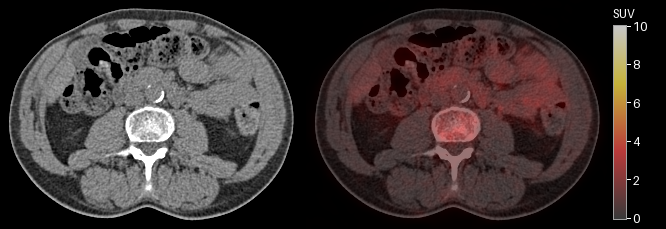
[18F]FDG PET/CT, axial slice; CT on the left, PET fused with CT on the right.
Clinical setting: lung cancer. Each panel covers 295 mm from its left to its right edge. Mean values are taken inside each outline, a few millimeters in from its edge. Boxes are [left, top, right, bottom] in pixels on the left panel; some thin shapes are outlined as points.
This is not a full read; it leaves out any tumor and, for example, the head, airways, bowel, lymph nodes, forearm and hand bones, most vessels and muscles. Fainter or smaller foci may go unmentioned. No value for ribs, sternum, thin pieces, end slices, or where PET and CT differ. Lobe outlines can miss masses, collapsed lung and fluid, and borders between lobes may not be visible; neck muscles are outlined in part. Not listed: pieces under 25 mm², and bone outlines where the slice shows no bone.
Abdominal level.
| Structure | Location | Uptake |
|---|---|---|
| gallbladder | [72, 41, 89, 63] | - |
| liver | [45, 58, 75, 101] | mean SUV 1.2 |
| aorta | [145, 84, 163, 100] | mean SUV 1.1 |
| IVC | [124, 92, 143, 105] | - |
| left paraspinal muscles | [155, 164, 215, 206] | mean SUV 0.4 |
| right paraspinal muscles | [84, 162, 143, 205] | mean SUV 0.5 |
| left psoas muscle | [176, 112, 206, 154] | mean SUV 0.6 |
| right psoas muscle | [85, 109, 123, 151] | mean SUV 0.6 |
| vertebra | [125, 107, 174, 141] and outline 130,147 140,150 145,156 154,155 159,149 164,149 163,157 158,157 152,162 148,180 145,177 143,160 136,158 131,152 119,154 | mean SUV 2.1 |